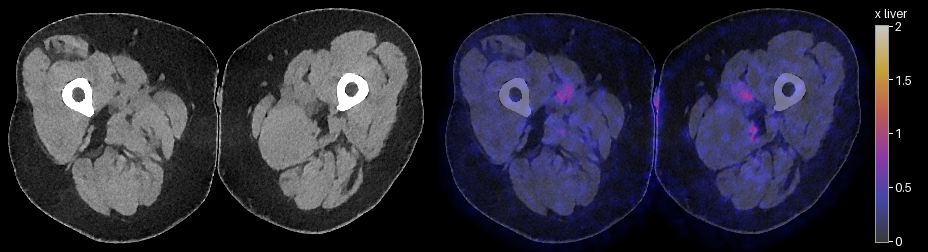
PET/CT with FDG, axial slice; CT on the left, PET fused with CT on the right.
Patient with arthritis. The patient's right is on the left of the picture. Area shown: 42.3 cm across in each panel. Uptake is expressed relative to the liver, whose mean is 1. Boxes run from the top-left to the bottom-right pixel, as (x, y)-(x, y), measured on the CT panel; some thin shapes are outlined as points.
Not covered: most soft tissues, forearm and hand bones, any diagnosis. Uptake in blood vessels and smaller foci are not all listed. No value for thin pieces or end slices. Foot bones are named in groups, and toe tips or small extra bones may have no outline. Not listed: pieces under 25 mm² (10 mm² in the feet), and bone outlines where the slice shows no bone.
Thighs.
Left femur (337, 72)-(368, 110): mean uptake 0.2 times the liver's. Right femur, (62, 77)-(93, 116), mean uptake 0.2 times the liver's.